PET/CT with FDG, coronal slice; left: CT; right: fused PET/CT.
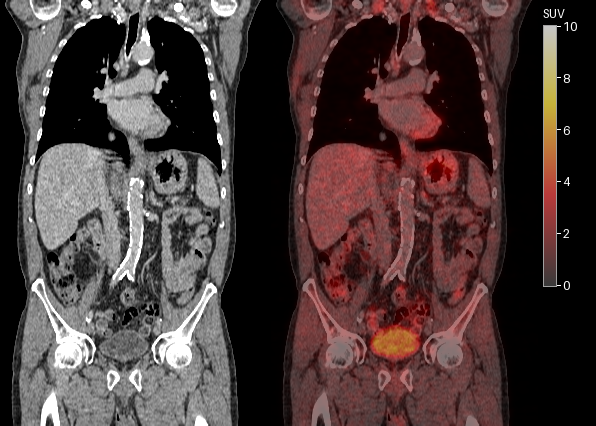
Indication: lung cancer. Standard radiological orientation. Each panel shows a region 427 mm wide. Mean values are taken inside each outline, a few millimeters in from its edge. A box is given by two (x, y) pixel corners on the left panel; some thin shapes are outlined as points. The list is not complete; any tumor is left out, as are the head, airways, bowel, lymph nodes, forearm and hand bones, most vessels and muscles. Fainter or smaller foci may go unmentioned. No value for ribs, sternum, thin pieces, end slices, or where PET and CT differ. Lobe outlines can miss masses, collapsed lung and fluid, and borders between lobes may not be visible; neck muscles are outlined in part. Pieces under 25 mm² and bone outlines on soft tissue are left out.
The plane lies in the middle of the trunk.
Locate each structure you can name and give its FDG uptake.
Left adrenal: (149, 190)-(162, 205). Bladder, (100, 330)-(147, 359), SUV up to 6.0 here. The liver is at (34, 143)-(101, 249) and (112, 160)-(122, 172), mean SUV 2.0. Lower lobe of the left lung (144, 113)-(221, 172): mean SUV 0.4. The lower lobe of the right lung is at (36, 109)-(108, 159) and (112, 131)-(127, 157), mean SUV 0.4. Middle lobe of the right lung, (46, 92)-(105, 113), mean SUV 0.4. The upper lobe of the left lung is at (147, 19)-(211, 117), mean SUV 0.4. The upper lobe of the right lung is at (48, 17)-(124, 97), mean SUV 0.4. The pancreas is at (180, 199)-(186, 204). Spleen (196, 158)-(219, 205): mean SUV 1.6. Stomach with its contents, (144, 150)-(187, 192), mean SUV 2.7. Heart muscle (146, 113)-(168, 136): mean SUV 2.8. The left atrium is at (109, 98)-(152, 130), mean SUV 1.5. Aorta, (124, 176)-(143, 267) and (132, 45)-(153, 61), mean SUV 1.4. Left iliac artery: (156, 317)-(160, 324). Right iliac artery: (86, 312)-(92, 322). The left external iliac vein is at (153, 325)-(160, 335). Right iliac vein: (86, 323)-(92, 333). The IVC is at (98, 152)-(119, 265) and (107, 133)-(114, 140), mean SUV 1.5. The portal or splenic vein is at (170, 197)-(177, 202). Pulmonary artery (103, 69)-(153, 95): mean SUV 1.5. Left gluteus medius (207, 304)-(219, 341): mean SUV 1.5. Right gluteus medius (21, 304)-(38, 354): mean SUV 1.5. Left gluteus minimus (196, 306)-(211, 346): mean SUV 1.2. Right gluteus minimus (36, 297)-(50, 342): mean SUV 1.5. Left iliopsoas muscle outline (201, 289) (200, 301) (192, 311) (174, 329) (165, 331) (161, 326) (163, 322) (163, 304) (161, 303) (163, 297) (173, 308) (182, 308) and (184, 358)-(200, 389): mean SUV 1.2. The right iliopsoas muscle is at outline (87, 287) (91, 287) (92, 292) (83, 317) (83, 329) (82, 331) (76, 331) (54, 309) (46, 293) (48, 291) (62, 306) (76, 306) and (56, 373)-(66, 391), mean SUV 1.3. Left iliac bone and acetabulum outline (208, 283) (212, 283) (215, 287) (215, 292) (204, 304) (201, 314) (190, 332) (190, 339) (187, 342) (174, 342) (169, 347) (166, 356) (166, 351) (164, 351) (162, 361) (160, 359) (155, 361) (152, 357) (151, 347) (156, 338) (164, 332) (171, 332) (172, 330) (174, 332) (181, 326) (189, 316) (189, 313) (201, 301) (203, 291): mean SUV 1.6. Left pubis (128, 368)-(141, 391): mean SUV 1.6. Right iliac bone and acetabulum outline (37, 278) (41, 278) (43, 281) (45, 296) (54, 311) (67, 326) (90, 338) (94, 345) (94, 357) (90, 363) (85, 361) (82, 353) (72, 344) (60, 344) (56, 341) (55, 330) (48, 312) (41, 298) (32, 290) (32, 283): mean SUV 1.5. The right pubis is at (107, 370)-(119, 389), mean SUV 1.2. Left clavicle: (174, 2)-(182, 12). The right clavicle is at (82, 0)-(89, 8). Left femur, (166, 343)-(190, 367) and (194, 415)-(207, 425), mean SUV 0.6. Right femur (53, 342)-(81, 369) and (40, 390)-(59, 425): mean SUV 0.7. Left humerus, (211, 0)-(235, 16), mean SUV 0.7. Right humerus (29, 0)-(59, 20): mean SUV 1.0. Right ribs: (92, 15)-(100, 18) and (74, 23)-(84, 27) and (59, 39)-(66, 46) and (50, 56)-(56, 61) and (46, 69)-(52, 76) and (43, 88)-(48, 95) and (40, 107)-(44, 117) and (37, 129)-(41, 140) and (30, 156)-(33, 164) and (28, 184)-(31, 192). Left ribs: (164, 17)-(174, 22) and (184, 28)-(192, 33) and (201, 45)-(207, 52) and (205, 58)-(209, 65) and (208, 73)-(212, 80) and (210, 90)-(215, 100) and (213, 111)-(218, 123) and (217, 133)-(221, 144) and (222, 160)-(224, 168) and (222, 188)-(224, 198) and (220, 221)-(223, 226).
A focus of increased uptake lies in the lower neck, left of the midline, at (156, 0)-(163, 14); SUV up to 4.0 here. Focal uptake in the lower neck, right of the midline, at (103, 0)-(111, 10): SUV up to 3.6 here.